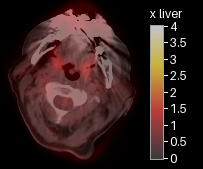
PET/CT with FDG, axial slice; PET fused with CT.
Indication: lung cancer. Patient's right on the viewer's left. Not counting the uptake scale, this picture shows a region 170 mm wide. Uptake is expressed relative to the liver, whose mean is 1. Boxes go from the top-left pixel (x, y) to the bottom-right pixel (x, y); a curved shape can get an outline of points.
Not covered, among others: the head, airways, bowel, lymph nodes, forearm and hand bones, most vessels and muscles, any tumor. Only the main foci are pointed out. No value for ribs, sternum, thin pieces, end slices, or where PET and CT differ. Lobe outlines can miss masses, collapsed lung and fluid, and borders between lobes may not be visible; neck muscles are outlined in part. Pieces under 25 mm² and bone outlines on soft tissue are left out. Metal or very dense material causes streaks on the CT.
Level of the upper cervical spine.
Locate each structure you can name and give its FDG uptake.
Cervical vertebrae (parts of two levels): (46, 83) to (78, 122) and (78, 91) to (85, 103) and (93, 97) to (98, 101)